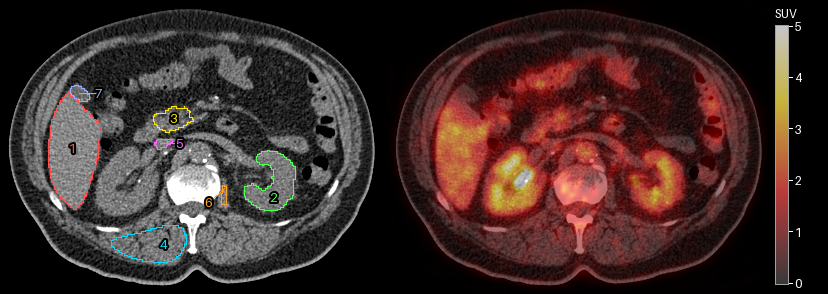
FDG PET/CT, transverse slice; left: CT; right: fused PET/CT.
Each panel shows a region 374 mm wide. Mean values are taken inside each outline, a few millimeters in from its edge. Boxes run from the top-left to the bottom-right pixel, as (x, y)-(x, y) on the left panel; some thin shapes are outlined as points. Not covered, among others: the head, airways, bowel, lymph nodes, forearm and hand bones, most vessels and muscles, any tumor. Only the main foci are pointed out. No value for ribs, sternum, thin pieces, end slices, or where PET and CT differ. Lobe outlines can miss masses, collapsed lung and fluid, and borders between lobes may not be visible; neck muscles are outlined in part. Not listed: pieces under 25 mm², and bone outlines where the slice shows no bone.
Abdomen.
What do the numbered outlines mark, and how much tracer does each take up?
1: liver, SUVmean 2.3
2: left kidney, SUVmean 2.5
3: pancreas, SUVmean 1.8
4: right deep back muscles, SUVmean 0.7
5: inferior vena cava
6: left psoas
7: gallbladder
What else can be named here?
Right kidney: (96, 146)-(158, 215); SUVmean 3.0
Aorta: (188, 142)-(210, 161); SUVmean 2.2
Left deep back muscles: (199, 220)-(270, 261); SUVmean 0.6
Right psoas: (159, 191)-(167, 207)
Vertebra: (167, 176)-(218, 204) and outline (182, 214) (191, 219) (197, 216) (204, 217) (204, 221) (196, 227) (195, 238) (193, 239) (195, 252) (188, 250) (190, 249) (190, 231) (187, 223) (181, 221)
Right ribs: (50, 191)-(61, 209) and (96, 227)-(116, 230)
Left ribs: (330, 180)-(337, 193) and (276, 220)-(289, 224)
Increased uptake in or close to the right kidney lies at (108, 189)-(111, 197), (117, 156)-(130, 172) and (127, 168)-(144, 188); brightest of these: peak above SUV 5, the top of the scale.